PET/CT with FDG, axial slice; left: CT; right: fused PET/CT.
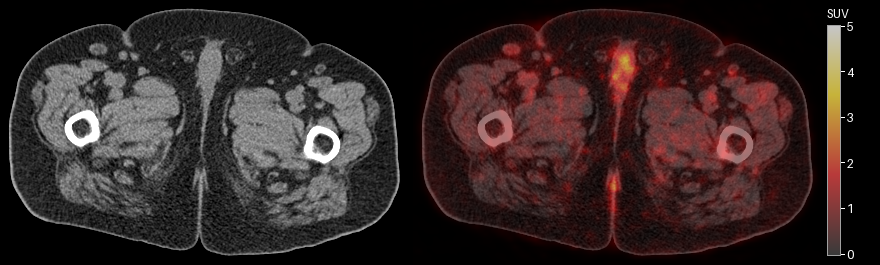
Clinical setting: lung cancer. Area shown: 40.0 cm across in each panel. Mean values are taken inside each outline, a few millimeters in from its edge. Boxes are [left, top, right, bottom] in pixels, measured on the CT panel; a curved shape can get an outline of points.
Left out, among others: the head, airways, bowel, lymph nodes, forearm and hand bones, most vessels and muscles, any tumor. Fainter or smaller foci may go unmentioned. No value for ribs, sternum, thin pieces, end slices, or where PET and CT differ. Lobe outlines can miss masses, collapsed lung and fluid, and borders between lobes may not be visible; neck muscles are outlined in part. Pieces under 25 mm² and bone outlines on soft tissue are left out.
Upper thighs.
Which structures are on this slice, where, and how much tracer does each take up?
| Structure | Location | Uptake |
|---|---|---|
| left gluteus maximus | [278, 175, 343, 222] | SUVmean 0.5 |
| right gluteus maximus | [60, 164, 145, 216] | SUVmean 0.4 |
| left femur | [304, 125, 339, 162] | SUVmean 0.8 |
| right femur | [65, 110, 98, 145] | SUVmean 0.8 |